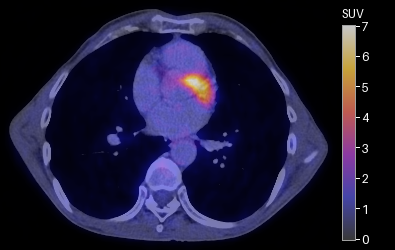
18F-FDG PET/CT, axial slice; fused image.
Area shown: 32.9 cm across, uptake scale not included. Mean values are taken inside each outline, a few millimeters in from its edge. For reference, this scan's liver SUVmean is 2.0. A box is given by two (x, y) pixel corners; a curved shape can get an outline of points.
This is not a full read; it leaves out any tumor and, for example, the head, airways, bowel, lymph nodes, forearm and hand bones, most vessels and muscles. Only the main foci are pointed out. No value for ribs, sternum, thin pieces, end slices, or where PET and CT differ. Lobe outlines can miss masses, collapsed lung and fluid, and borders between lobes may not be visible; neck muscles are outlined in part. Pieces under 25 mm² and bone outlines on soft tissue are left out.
Chest.
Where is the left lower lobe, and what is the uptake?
At (183, 109)-(288, 220); SUVmean 0.4, well below the liver.
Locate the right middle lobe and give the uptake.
At (46, 33)-(170, 137); SUVmean 0.4, well below the liver.
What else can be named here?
Right lower lobe: (47, 118)-(168, 217); SUVmean 0.4, well below the liver
Right ribs: (49, 73)-(66, 97) and (41, 109)-(49, 128) and (43, 143)-(49, 165) and (54, 180)-(71, 211) and (117, 185)-(146, 219)
Myocardium: (189, 76)-(202, 91); peak above SUV 7, the top of the scale
Aorta: (171, 141)-(196, 166) and (163, 81)-(186, 102); SUVmean 1.4, below the liver
Left atrium: (147, 101)-(206, 137); SUVmean 1.3, below the liver
Vertebrae (parts of two levels): (159, 158)-(171, 169) and (146, 203)-(177, 220) and (157, 224)-(162, 231)
Right deep back muscles: (129, 212)-(156, 232); SUVmean 0.8
Right ventricle: (158, 41)-(208, 77); SUVmean 1.6, below the liver
Left ribs: (272, 70)-(288, 94) and (288, 107)-(296, 122) and (288, 135)-(294, 154) and (266, 169)-(283, 206) and outline (183, 186) (189, 203) (197, 212) (214, 221) (230, 225) (207, 225) (191, 217) (179, 199) (179, 190)
Sternum: (157, 17)-(195, 32)
Left upper lobe: (186, 33)-(285, 128); SUVmean 0.3, well below the liver
Left ventricle: (187, 84)-(193, 95)
Right atrium: (129, 58)-(159, 112); SUVmean 1.3, below the liver
Left scapula: (305, 152)-(316, 162)
Left deep back muscles: (166, 215)-(205, 236); SUVmean 0.8